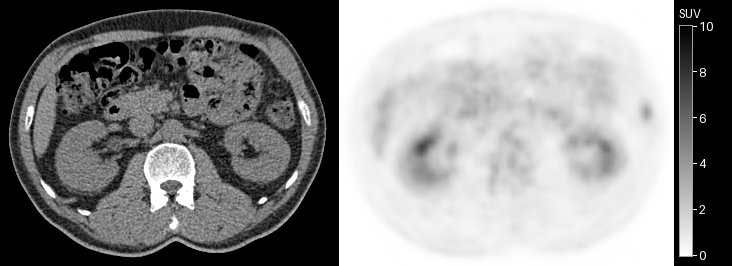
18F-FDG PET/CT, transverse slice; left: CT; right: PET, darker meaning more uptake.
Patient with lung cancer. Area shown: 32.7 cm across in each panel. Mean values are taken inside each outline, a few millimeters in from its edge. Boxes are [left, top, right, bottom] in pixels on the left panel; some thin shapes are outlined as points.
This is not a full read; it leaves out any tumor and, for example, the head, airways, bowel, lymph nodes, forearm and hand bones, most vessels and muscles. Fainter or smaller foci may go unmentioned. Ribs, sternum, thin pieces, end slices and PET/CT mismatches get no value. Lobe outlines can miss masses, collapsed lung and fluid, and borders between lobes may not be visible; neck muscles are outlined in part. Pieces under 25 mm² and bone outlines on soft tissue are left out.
Abdominal level.
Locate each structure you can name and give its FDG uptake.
| Structure | Location | Uptake |
|---|---|---|
| left kidney | [225, 122, 290, 181] | SUVmean 3.0 |
| right kidney | [55, 121, 117, 190] | SUVmean 3.4 |
| liver | [34, 79, 56, 155] | SUVmean 2.5 |
| pancreas | [126, 88, 167, 113] | SUVmean 2.7 |
| aorta | [162, 119, 184, 138] | SUVmean 2.1 |
| inferior vena cava | [129, 113, 153, 135] | SUVmean 1.9 |
| left deep back muscles | [183, 196, 251, 237] | SUVmean 0.6 |
| right deep back muscles | [92, 202, 168, 241] | SUVmean 0.6 |
| left psoas | [194, 148, 219, 186] | SUVmean 0.8 |
| right psoas | [123, 154, 144, 192] | SUVmean 0.8 |
| vertebrae (parts of two levels) | [145, 144, 194, 210] and [158, 196, 167, 207] and [177, 196, 185, 204] and [171, 219, 176, 227] | SUVmean 2.1 |
| right ribs | [26, 107, 33, 126] and [41, 181, 54, 197] and [78, 210, 88, 214] | - |
| left ribs | [299, 102, 310, 123] and [286, 171, 296, 186] and [260, 198, 265, 203] | - |
Increased uptake in or close to the left kidney lies at [261, 142, 271, 156] and [265, 160, 270, 168]; brightest of these: peak SUV 5.4 in this picture. On PET there is increased uptake at [74, 135, 96, 157] and [79, 166, 86, 173], in or next to the right kidney (highest among them: peak SUV 7.3 in this picture).